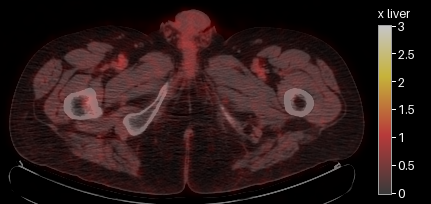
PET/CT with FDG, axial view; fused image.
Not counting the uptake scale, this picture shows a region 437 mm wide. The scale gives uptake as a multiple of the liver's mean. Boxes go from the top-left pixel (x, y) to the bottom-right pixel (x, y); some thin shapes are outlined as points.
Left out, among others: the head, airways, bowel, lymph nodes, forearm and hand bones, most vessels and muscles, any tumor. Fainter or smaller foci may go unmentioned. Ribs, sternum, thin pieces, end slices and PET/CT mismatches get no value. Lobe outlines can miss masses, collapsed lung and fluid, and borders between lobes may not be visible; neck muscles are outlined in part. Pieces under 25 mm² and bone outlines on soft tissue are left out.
Pelvis.
The left gluteus maximus is at (242, 131) to (310, 168), mean uptake 0.3 times the liver's. Right gluteus maximus (63, 133) to (137, 172): mean uptake 0.3 times the liver's. The right iliopsoas is at (92, 81) to (99, 90). Left ischium: (221, 107) to (232, 122). The right inferior pubic (ischiopubic) ramus and ischium are at outline (166, 83) (166, 93) (145, 129) (138, 134) (130, 134) (123, 123) (125, 116) (150, 105), mean uptake 0.1 times the liver's. Left femur (284, 88) to (313, 116): mean uptake 0.2 times the liver's. Right femur, (63, 88) to (102, 119), mean uptake 0.3 times the liver's.